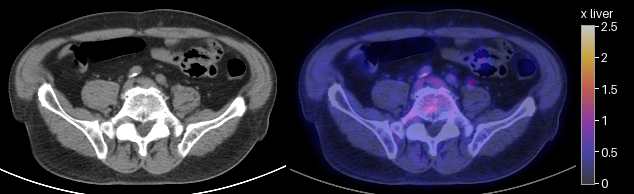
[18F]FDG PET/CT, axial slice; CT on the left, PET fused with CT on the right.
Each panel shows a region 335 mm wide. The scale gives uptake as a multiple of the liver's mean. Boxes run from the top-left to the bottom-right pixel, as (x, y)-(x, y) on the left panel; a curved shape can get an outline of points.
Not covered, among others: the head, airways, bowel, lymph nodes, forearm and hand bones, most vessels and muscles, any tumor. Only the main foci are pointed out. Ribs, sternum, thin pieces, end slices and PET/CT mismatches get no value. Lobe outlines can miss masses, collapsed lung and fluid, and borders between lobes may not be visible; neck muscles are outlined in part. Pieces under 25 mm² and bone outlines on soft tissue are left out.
Lower abdomen, at the iliac crests.
Structures:
- Left common iliac artery: (155, 74)-(165, 84)
- Right common iliac artery: (129, 66)-(140, 76)
- Left common iliac vein: (137, 77)-(153, 86)
- Right common iliac vein: (123, 79)-(132, 91)
- Left deep back muscles: (148, 141)-(177, 171); mean uptake 0.4 times the liver's
- Right deep back muscles: (108, 141)-(137, 170); mean uptake 0.4 times the liver's
- Left gluteus medius: (192, 118)-(238, 154); mean uptake 0.3 times the liver's
- Right gluteus medius: (41, 110)-(91, 154); mean uptake 0.3 times the liver's
- Left psoas: (172, 86)-(198, 113); mean uptake 0.3 times the liver's
- Left iliacus: (190, 111)-(215, 121)
- Right psoas: (83, 81)-(117, 109); mean uptake 0.4 times the liver's
- Right iliacus: outline (57, 92) (72, 106) (90, 112) (93, 117) (89, 119) (80, 118) (69, 113) (60, 103)
- Left ilium: outline (237, 98) (243, 100) (244, 110) (241, 115) (206, 131) (181, 155) (179, 145) (187, 128) (218, 118); mean uptake 0.4 times the liver's
- Right ilium: outline (44, 84) (50, 86) (59, 105) (69, 116) (97, 123) (106, 146) (103, 159) (98, 157) (92, 143) (79, 128) (42, 104) (38, 92); mean uptake 0.4 times the liver's
- Sacrum: (100, 122)-(113, 137) and (117, 124)-(129, 134) and (176, 126)-(181, 134) and (160, 125)-(167, 131)
- Vertebra: (112, 92)-(177, 124) and outline (157, 125) (165, 134) (150, 140) (145, 146) (144, 154) (140, 153) (139, 145) (135, 141) (121, 137) (131, 128) (137, 137) (144, 138); mean uptake 0.7 times the liver's